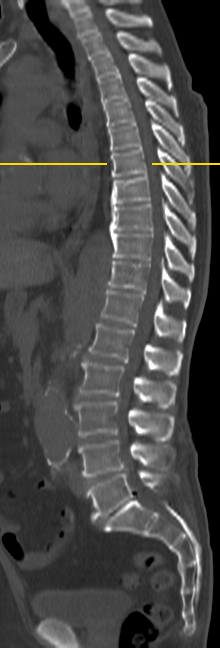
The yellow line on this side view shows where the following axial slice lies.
The slice is at T7.
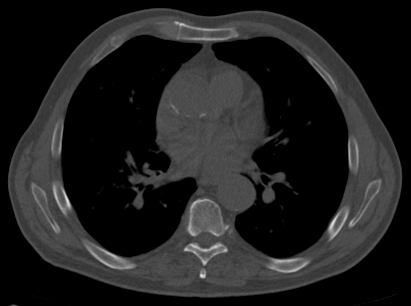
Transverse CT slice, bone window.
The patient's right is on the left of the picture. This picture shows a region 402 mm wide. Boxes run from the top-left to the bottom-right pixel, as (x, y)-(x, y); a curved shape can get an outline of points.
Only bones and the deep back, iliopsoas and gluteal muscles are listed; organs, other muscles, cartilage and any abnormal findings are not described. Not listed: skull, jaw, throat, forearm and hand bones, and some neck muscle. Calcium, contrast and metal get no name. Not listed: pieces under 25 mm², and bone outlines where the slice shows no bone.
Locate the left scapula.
Outline (375, 180) (380, 181) (377, 193) (360, 218) (349, 226) (363, 203) (368, 185).
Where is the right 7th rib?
Outline (84, 242) (126, 259) (135, 266) (126, 269) (107, 266) (87, 249).
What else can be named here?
Right 6th rib: (53, 182)-(71, 216)
Sternum: (177, 23)-(232, 40)
Left 5th rib: (349, 137)-(357, 173)
Left deep back muscles: (210, 256)-(255, 280)
Part of T6: (199, 268)-(204, 278)
Right 5th rib: (52, 120)-(63, 156)
Right deep back muscles: (156, 256)-(198, 278)
Left 6th rib: (327, 207)-(348, 241)
Right scapula: outline (32, 184) (44, 191) (48, 210) (59, 229) (58, 232) (52, 227) (35, 200)
Right 4th rib: (90, 37)-(120, 64)
Left 4th rib: (307, 56)-(337, 93)
Left 7th rib: (265, 257)-(308, 272)
T7 vertebra: (188, 199)-(224, 237) and (184, 244)-(227, 264)